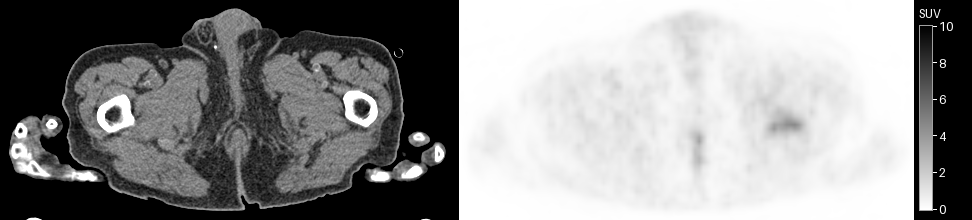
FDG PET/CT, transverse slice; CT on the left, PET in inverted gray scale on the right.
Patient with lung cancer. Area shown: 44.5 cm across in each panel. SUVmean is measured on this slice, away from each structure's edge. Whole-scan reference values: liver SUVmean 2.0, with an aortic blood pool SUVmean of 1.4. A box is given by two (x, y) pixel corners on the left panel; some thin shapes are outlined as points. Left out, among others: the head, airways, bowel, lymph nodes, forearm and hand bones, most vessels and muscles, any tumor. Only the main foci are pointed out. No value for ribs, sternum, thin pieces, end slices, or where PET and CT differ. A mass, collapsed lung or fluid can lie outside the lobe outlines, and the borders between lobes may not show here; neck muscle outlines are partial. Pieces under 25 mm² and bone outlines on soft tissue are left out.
Level of the upper thighs, below the pelvic bones.
Left gluteus maximus, (279, 132)-(372, 190), SUVmean about 0.8. Right gluteus maximus, (107, 140)-(204, 194), SUVmean about 0.8. The left femur is at (343, 90)-(377, 126), SUVmean about 0.8. Right femur (97, 94)-(135, 132): SUVmean about 0.9.
There is a focus of increased uptake in the left thigh (peak SUV 4.6 in this picture), at (326, 122)-(338, 126).